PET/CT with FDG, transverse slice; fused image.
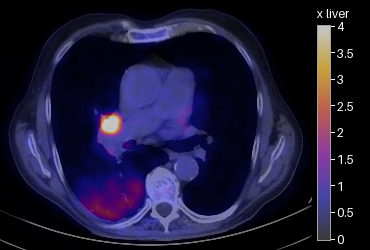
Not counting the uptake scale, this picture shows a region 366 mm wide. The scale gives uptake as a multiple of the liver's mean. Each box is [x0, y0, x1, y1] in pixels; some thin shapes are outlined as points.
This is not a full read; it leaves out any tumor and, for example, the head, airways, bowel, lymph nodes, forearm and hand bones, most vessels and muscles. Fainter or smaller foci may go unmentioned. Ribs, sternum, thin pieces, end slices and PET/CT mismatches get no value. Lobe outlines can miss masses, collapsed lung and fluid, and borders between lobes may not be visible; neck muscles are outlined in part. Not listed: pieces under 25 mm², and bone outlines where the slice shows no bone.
The slice passes through the chest.
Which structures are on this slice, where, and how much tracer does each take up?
[{"structure": "left lower lobe", "location": "[184, 157, 245, 214]", "uptake": "mean uptake 0.2 times the liver's"}, {"structure": "right lower lobe", "location": "[56, 135, 107, 188] and [125, 145, 167, 174]", "uptake": "mean uptake 0.3 times the liver's"}, {"structure": "right middle lobe", "location": "[59, 60, 117, 134]"}, {"structure": "left upper lobe", "location": "[159, 33, 256, 175]", "uptake": "mean uptake 0.2 times the liver's"}, {"structure": "right upper lobe", "location": "outline 84,38 99,38 125,45 151,43 154,48 123,70 118,80 117,92 98,89 85,61 80,59 70,64 64,71 58,114 66,125 88,131 93,137 69,134 56,142 52,126 52,80 56,67 66,52", "uptake": "mean uptake 0.1 times the liver's"}, {"structure": "aorta", "location": "[121, 65, 160, 106] and [174, 156, 199, 180]", "uptake": "mean uptake 0.7 times the liver's"}, {"structure": "pulmonary artery", "location": "outline 173,70 184,73 191,85 178,117 171,122 162,120 144,133 116,141 115,136 127,121 153,105 165,78 and [199, 150, 205, 156]", "uptake": "mean uptake 0.7 times the liver's"}, {"structure": "left deep back muscles", "location": "[170, 220, 196, 233]", "uptake": "mean uptake 0.6 times the liver's"}, {"structure": "right deep back muscles", "location": "[135, 221, 160, 234]", "uptake": "mean uptake 0.6 times the liver's"}, {"structure": "left scapula", "location": "outline 281,138 284,139 283,147 272,162 267,174 260,181 260,178 270,164 271,155"}, {"structure": "right scapula", "location": "[28, 135, 49, 175]"}, {"structure": "sternum", "location": "[126, 25, 169, 42]"}, {"structure": "vertebrae (parts of two levels)", "location": "[149, 170, 178, 219] and [148, 180, 152, 192] and [161, 218, 172, 230]"}, {"structure": "right ribs", "location": "[55, 44, 70, 63] and [46, 98, 50, 122] and [53, 146, 63, 183] and outline 147,200 150,203 150,208 137,221 123,227 109,226 124,222 135,216 145,206"}, {"structure": "left ribs", "location": "[237, 46, 251, 66] and [257, 94, 261, 115] and [252, 137, 258, 166] and outline 179,199 190,211 201,216 216,216 235,204 236,207 230,214 219,220 201,222 190,218 178,207"}]
A focus of increased uptake lies in the chest, right of the midline, next to the pulmonary artery, at [98, 112, 122, 136]; peak over 4 x liver, where the scale ends. Increased uptake in the chest, right of the midline covers [83, 180, 142, 219] (peak uptake 2.1 times the liver's mean).